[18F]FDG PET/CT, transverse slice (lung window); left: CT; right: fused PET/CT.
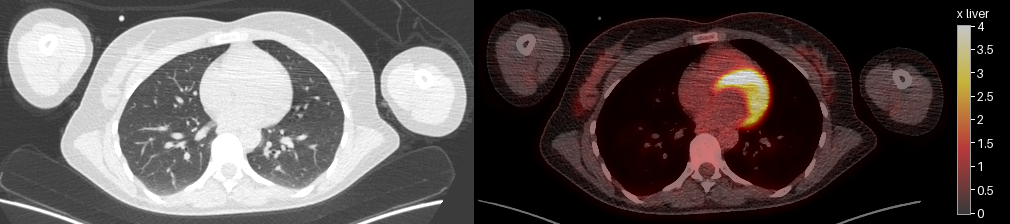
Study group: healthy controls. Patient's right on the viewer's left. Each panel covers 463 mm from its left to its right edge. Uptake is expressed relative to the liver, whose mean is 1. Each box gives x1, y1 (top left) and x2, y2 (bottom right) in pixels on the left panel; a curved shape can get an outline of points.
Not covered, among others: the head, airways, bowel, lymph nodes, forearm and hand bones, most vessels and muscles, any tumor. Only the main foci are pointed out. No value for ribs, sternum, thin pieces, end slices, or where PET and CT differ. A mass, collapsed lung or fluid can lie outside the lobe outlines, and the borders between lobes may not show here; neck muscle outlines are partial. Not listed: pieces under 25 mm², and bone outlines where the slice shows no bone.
Chest.
[{"structure": "lower lobe of the left lung", "location": "x1=246 y1=122 x2=344 y2=189", "uptake": "about 0.3 x liver"}, {"structure": "lower lobe of the right lung", "location": "x1=117 y1=112 x2=215 y2=195", "uptake": "about 0.2 x liver"}, {"structure": "middle lobe of the right lung", "location": "x1=119 y1=44 x2=230 y2=121", "uptake": "about 0.2 x liver"}, {"structure": "upper lobe of the left lung", "location": "x1=252 y1=39 x2=344 y2=126", "uptake": "about 0.2 x liver"}, {"structure": "heart muscle", "location": "outline 275,70 283,73 291,83 291,98 280,115 270,118 268,111 282,93 281,82 278,79 248,81 245,77 259,71", "uptake": "peak above the display maximum of 4 x liver"}, {"structure": "left atrium", "location": "x1=219 y1=97 x2=266 y2=126", "uptake": "about 0.8 x liver"}, {"structure": "right atrium", "location": "x1=198 y1=68 x2=232 y2=110", "uptake": "about 0.8 x liver"}, {"structure": "left ventricle", "location": "x1=239 y1=80 x2=281 y2=110", "uptake": "about 1.8 x liver"}, {"structure": "right ventricle", "location": "x1=222 y1=50 x2=277 y2=84", "uptake": "about 1.0 x liver"}, {"structure": "aorta", "location": "x1=240 y1=129 x2=261 y2=149", "uptake": "about 0.9 x liver"}, {"structure": "left paraspinal muscles", "location": "x1=233 y1=182 x2=274 y2=201", "uptake": "about 0.3 x liver"}, {"structure": "right paraspinal muscles", "location": "x1=195 y1=184 x2=224 y2=201", "uptake": "about 0.3 x liver"}, {"structure": "left humerus", "location": "x1=415 y1=69 x2=433 y2=88", "uptake": "about 0.2 x liver"}, {"structure": "right humerus", "location": "x1=38 y1=34 x2=57 y2=55", "uptake": "about 0.2 x liver"}, {"structure": "sternum", "location": "x1=215 y1=32 x2=240 y2=43"}, {"structure": "vertebrae (parts of two levels)", "location": "x1=212 y1=134 x2=243 y2=179 and x1=224 y1=182 x2=235 y2=190"}, {"structure": "right ribs", "location": "x1=127 y1=80 x2=141 y2=96 and x1=111 y1=122 x2=117 y2=133 and x1=115 y1=142 x2=120 y2=155 and x1=185 y1=162 x2=215 y2=191 and x1=124 y1=164 x2=132 y2=179 and x1=145 y1=191 x2=163 y2=203"}, {"structure": "left ribs", "location": "x1=312 y1=60 x2=329 y2=78 and x1=342 y1=103 x2=348 y2=116 and x1=341 y1=133 x2=346 y2=147 and x1=327 y1=160 x2=335 y2=176 and x1=242 y1=161 x2=271 y2=185 and x1=293 y1=187 x2=311 y2=196"}]